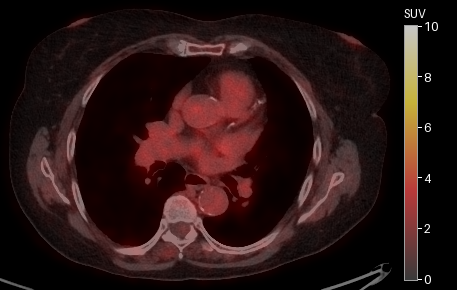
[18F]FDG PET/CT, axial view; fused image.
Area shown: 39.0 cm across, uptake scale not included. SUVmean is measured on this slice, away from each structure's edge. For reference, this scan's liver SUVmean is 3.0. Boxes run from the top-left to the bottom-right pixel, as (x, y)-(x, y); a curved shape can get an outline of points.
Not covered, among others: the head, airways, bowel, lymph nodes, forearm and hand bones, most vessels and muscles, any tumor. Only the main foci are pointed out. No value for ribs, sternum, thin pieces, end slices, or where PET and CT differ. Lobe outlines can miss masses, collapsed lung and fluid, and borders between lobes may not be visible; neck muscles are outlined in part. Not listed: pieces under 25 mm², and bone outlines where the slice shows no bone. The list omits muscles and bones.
Chest.
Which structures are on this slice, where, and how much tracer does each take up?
Structures:
Lower lobe of the left lung: (204, 173)-(301, 246); mean SUV 0.5, well below the liver
Lower lobe of the right lung: (76, 152)-(184, 245); mean SUV 0.6, well below the liver
Middle lobe of the right lung: (76, 100)-(166, 157); mean SUV 0.5, well below the liver
Upper lobe of the left lung: (241, 58)-(312, 180); mean SUV 0.5, well below the liver
Upper lobe of the right lung: (85, 53)-(208, 112); mean SUV 0.5, well below the liver
Left atrium: (203, 156)-(209, 162)
Right atrium: (172, 88)-(186, 108)
Aorta: (182, 95)-(218, 128) and (198, 186)-(228, 215); mean SUV 2.4, below the liver
Pulmonary trunk: (212, 71)-(253, 115); mean SUV 2.5, below the liver
Pulmonary artery: (150, 143)-(185, 159) and (240, 182)-(252, 196)